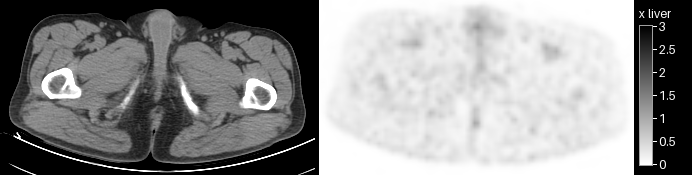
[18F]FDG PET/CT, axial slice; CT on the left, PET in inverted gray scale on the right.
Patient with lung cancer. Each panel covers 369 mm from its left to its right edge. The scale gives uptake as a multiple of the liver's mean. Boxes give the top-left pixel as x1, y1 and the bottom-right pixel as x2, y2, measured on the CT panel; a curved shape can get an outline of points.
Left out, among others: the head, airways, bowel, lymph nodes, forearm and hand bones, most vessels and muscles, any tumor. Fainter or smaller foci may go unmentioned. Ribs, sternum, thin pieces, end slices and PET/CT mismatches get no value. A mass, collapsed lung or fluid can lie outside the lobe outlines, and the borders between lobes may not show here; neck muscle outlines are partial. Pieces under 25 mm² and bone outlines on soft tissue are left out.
Pelvic level.
The left gluteus maximus is at x1=174 y1=115 x2=286 y2=155, about 0.3 x liver. The right gluteus maximus is at x1=27 y1=102 x2=128 y2=150, about 0.3 x liver. Left ischiopubic ramus and ischium: x1=180 y1=81 x2=197 y2=114. Right ischiopubic ramus and ischium at x1=123 y1=97 x2=128 y2=105. Left femur x1=240 y1=78 x2=276 y2=109: about 0.4 x liver. Right femur, x1=41 y1=68 x2=80 y2=98, about 0.4 x liver.